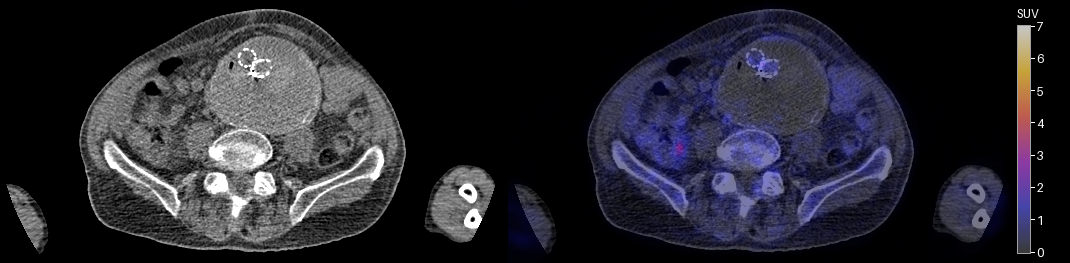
[18F]FDG PET/CT, axial view; CT on the left, PET fused with CT on the right.
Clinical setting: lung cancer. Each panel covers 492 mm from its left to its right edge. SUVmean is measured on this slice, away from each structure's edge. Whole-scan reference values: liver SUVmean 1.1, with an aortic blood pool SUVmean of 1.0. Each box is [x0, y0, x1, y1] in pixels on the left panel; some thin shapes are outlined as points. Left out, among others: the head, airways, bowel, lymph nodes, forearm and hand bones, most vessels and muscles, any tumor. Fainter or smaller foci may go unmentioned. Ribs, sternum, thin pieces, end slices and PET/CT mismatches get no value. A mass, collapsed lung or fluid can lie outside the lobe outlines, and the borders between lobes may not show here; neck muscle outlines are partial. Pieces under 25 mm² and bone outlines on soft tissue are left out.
The slice passes through the pelvis.
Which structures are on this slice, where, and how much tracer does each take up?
Left deep back muscles [246, 201, 286, 239]: SUVmean 0.5. Right deep back muscles, [183, 193, 229, 237], SUVmean 0.5. The left gluteus medius is at [312, 179, 369, 212], SUVmean 0.3. The right gluteus medius is at [122, 179, 157, 205], SUVmean 0.4. Left psoas, [283, 130, 311, 162], SUVmean 0.5. Right psoas, [184, 123, 211, 158], SUVmean 0.5. Left ilium, outline 372,146 379,146 383,153 377,177 358,178 324,192 306,210 300,222 292,225 289,210 299,190 351,169, SUVmean 0.8. The right ilium is at outline 107,139 111,139 133,164 174,187 180,201 177,214 173,215 148,186 106,162 102,149, SUVmean 0.9. Vertebrae (parts of two levels) [209, 129, 272, 168] and [204, 172, 226, 189] and [255, 172, 275, 192] and [183, 173, 195, 183] and [284, 179, 291, 185] and [212, 181, 226, 192] and [255, 181, 269, 194] and [232, 196, 251, 217]: SUVmean 1.0.